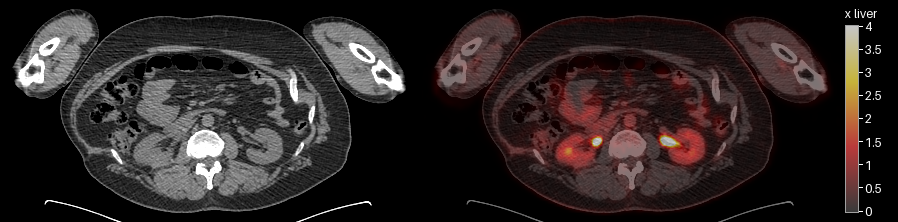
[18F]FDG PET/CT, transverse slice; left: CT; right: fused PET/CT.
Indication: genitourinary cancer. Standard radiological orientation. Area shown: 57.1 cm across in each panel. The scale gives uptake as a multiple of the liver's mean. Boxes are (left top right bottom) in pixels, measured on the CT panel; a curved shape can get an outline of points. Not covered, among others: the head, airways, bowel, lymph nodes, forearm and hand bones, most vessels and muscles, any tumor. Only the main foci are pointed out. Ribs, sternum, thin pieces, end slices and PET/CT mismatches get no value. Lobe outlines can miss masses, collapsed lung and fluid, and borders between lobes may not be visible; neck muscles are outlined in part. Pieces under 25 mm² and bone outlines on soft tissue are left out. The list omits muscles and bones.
The slice passes through the abdomen.
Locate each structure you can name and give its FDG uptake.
Left kidney (246 128 282 164): mean uptake 1.2 times the liver's. The right kidney is at (134 133 170 167), mean uptake 1.2 times the liver's. Aorta, (202 114 213 127), mean uptake 0.8 times the liver's. Inferior vena cava at (182 121 192 130).
Increased uptake in or close to the left kidney lies at (237 135 257 147); peak above 4 times the liver's mean, the top of the scale. Increased uptake in or close to the right kidney lies at (144 148 148 153); peak uptake 2.3 times the liver's mean.
There is also increased uptake at (169 136 179 146) (peak above 4 times the liver's mean, the top of the scale).